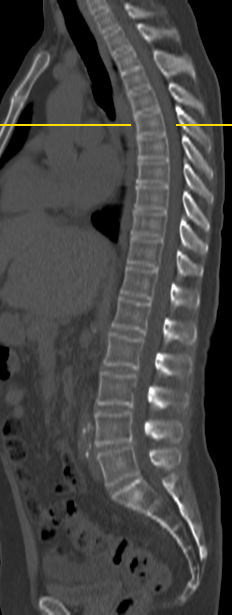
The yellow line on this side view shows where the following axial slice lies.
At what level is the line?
Level: T6.
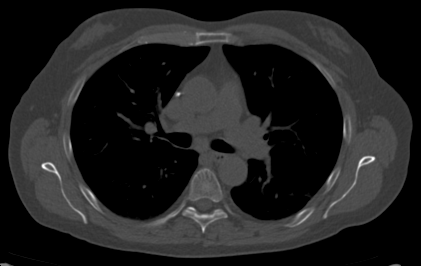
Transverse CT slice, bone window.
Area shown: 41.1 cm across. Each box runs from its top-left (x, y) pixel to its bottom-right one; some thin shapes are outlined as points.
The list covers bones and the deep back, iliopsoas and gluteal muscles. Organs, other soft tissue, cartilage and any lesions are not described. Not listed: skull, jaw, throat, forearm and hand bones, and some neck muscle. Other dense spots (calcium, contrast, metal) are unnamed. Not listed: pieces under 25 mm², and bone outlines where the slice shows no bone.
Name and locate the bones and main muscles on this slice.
Labeled structures:
- T6: (189, 168) to (221, 202) and (182, 209) to (227, 230)
- Left rib 3: (314, 63) to (335, 87)
- Left rib 4: (343, 117) to (350, 144)
- Left rib 5: (323, 168) to (339, 193)
- Left rib 6: (285, 208) to (313, 227)
- Right rib 4: (68, 80) to (82, 105)
- Right rib 5: (63, 135) to (71, 161)
- Right rib 6: (80, 185) to (102, 213)
- Right rib 7: (147, 202) to (185, 226)
- Sternum: (194, 32) to (230, 44)
- Left scapula: outline (366, 155) (373, 156) (374, 160) (359, 169) (352, 188) (328, 210) (324, 217) (331, 203) (338, 199) (352, 184) (358, 162)
- Right scapula: outline (44, 162) (51, 162) (55, 166) (61, 178) (65, 195) (71, 204) (84, 215) (85, 220) (69, 205) (63, 196) (57, 176) (42, 168) (41, 165)
- Left paraspinal muscles: (208, 222) to (244, 241)
- Right paraspinal muscles: (166, 219) to (198, 239)